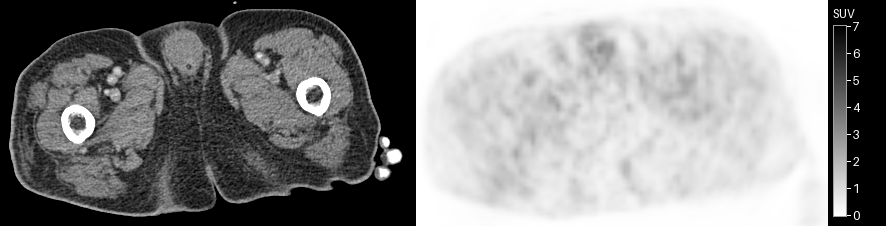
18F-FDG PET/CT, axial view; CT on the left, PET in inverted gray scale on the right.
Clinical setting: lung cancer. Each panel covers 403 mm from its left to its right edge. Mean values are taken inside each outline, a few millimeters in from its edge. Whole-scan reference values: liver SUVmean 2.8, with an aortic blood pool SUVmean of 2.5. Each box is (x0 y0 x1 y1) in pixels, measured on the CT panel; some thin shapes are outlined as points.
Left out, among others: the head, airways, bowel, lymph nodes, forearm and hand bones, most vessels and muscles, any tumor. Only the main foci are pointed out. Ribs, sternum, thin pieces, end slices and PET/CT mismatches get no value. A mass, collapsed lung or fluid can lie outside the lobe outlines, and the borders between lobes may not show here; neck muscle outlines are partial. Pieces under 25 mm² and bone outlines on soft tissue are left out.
Level of the upper thighs, below the pelvic bones.
Left gluteus maximus (312 126 345 158): SUVmean about 0.9. The right gluteus maximus is at (62 157 119 195), SUVmean about 1.4. The left femur is at (296 77 330 115), SUVmean about 1.1. Right femur (61 105 94 143): SUVmean about 1.1.